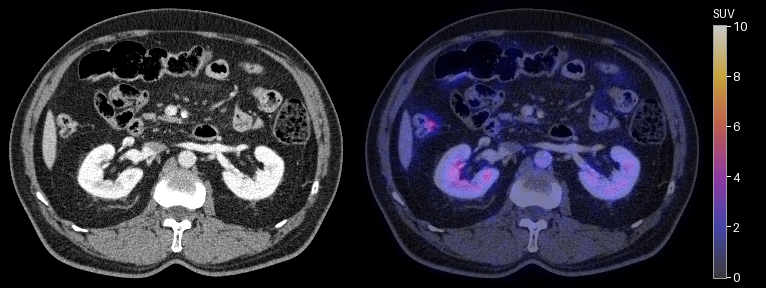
PET/CT with FDG, axial slice; left: CT; right: fused PET/CT.
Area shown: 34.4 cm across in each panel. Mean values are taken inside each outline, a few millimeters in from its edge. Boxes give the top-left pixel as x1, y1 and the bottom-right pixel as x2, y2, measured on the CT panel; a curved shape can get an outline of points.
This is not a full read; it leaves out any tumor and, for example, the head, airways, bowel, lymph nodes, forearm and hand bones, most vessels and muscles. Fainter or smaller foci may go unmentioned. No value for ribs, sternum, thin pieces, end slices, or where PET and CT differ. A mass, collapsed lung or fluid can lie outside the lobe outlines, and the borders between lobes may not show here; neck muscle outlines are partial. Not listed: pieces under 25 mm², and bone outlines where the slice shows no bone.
Abdominal level.
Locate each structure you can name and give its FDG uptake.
The left kidney is at x1=222 y1=146 x2=284 y2=199, SUVmean about 2.4. The right kidney is at x1=78 y1=144 x2=142 y2=199, SUVmean about 2.5. Liver x1=41 y1=110 x2=56 y2=168: SUVmean about 1.5. Pancreas: x1=143 y1=113 x2=176 y2=122. The aorta is at x1=178 y1=150 x2=194 y2=166, SUVmean about 2.0. Inferior vena cava at x1=145 y1=141 x2=165 y2=154. Left deep back muscles, x1=185 y1=226 x2=262 y2=260, SUVmean about 0.6. Right deep back muscles, x1=91 y1=227 x2=170 y2=260, SUVmean about 0.6. Left psoas: x1=206 y1=198 x2=211 y2=213. Right psoas at x1=146 y1=198 x2=154 y2=211. Vertebra: x1=154 y1=181 x2=204 y2=208 and x1=165 y1=220 x2=190 y2=251. The right ribs are at x1=37 y1=192 x2=47 y2=203 and x1=72 y1=226 x2=87 y2=231. The left ribs are at x1=312 y1=181 x2=318 y2=192 and x1=275 y1=220 x2=285 y2=226.